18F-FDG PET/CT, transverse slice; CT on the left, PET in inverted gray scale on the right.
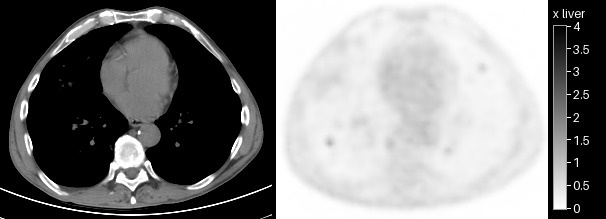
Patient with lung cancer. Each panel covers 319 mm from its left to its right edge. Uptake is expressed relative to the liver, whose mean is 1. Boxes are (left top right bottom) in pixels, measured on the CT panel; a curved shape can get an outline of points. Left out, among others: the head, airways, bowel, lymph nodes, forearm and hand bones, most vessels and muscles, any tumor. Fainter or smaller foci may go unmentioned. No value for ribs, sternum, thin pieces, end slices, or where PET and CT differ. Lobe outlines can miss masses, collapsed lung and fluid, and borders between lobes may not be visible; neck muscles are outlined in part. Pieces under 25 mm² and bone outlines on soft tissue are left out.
Chest.
On this slice:
Left lower lobe: (146 91 240 183); mean uptake 0.2 times the liver's
Right lower lobe: (27 97 127 186); mean uptake 0.3 times the liver's
Left upper lobe: (147 24 232 106); mean uptake 0.2 times the liver's
Myocardium: (144 68 173 97); mean uptake 0.7 times the liver's
Left atrium: (117 90 162 118); mean uptake 0.8 times the liver's
Right atrium: (97 53 125 99); mean uptake 0.8 times the liver's
Left ventricle: (138 73 157 92)
Right ventricle: (118 37 169 70); mean uptake 0.7 times the liver's
Aorta: (138 124 160 146); mean uptake 0.8 times the liver's
Left deep back muscles: (137 185 177 203); mean uptake 0.4 times the liver's
Right deep back muscles: (88 186 129 204); mean uptake 0.5 times the liver's
Sternum: (113 11 149 22)
Vertebrae (parts of two levels): (116 136 139 148) and (115 145 143 168) and (139 170 144 174) and (116 175 147 190)
Right ribs: (52 32 72 55) and (28 74 38 91) and (21 101 27 119) and (25 135 32 154) and (108 163 115 179) and (39 172 66 194)
Left ribs: (195 32 221 60) and (232 80 239 93) and (241 107 248 125) and (231 137 241 158) and (145 161 155 177) and (187 175 213 189)